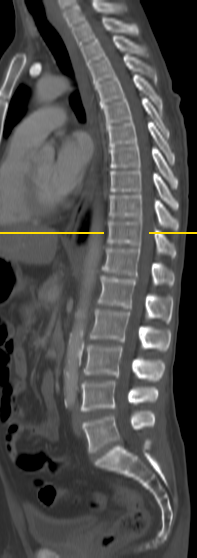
The yellow line on this side view shows where the following axial slice lies.
The line runs through the body of T11.
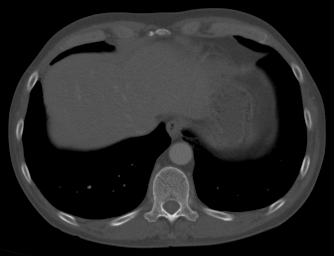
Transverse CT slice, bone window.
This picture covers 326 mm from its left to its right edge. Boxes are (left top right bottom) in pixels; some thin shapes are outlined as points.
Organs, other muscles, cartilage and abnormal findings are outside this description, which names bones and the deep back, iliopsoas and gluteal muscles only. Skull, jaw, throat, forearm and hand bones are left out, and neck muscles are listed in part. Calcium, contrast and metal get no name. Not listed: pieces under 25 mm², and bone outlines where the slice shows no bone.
Anatomy:
- T11 vertebra: (144 167 197 221)
- Left 7th rib: (292 64 303 81)
- Left 8th rib: (304 108 311 129)
- Left 9th rib: (300 156 308 178)
- Left 10th rib: (266 199 283 214)
- Left 11th rib: (201 208 231 220)
- Right 7th rib: (27 72 37 91)
- Right 8th rib: (16 119 23 140)
- Right 9th rib: (21 164 31 183)
- Right 10th rib: (58 212 79 226)
- Right 11th rib: (110 209 141 225)
- Sternum: (156 30 166 34)
- Left deep back muscles: (177 218 234 237)
- Right deep back muscles: (118 219 166 237)